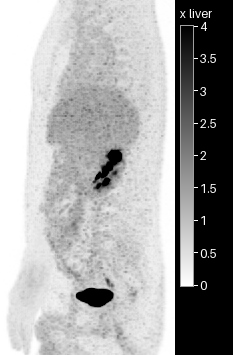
FDG PET maximum intensity projection (MIP), lateral view, front of the body on the left, from the shoulders to the upper thighs; darker means more uptake.
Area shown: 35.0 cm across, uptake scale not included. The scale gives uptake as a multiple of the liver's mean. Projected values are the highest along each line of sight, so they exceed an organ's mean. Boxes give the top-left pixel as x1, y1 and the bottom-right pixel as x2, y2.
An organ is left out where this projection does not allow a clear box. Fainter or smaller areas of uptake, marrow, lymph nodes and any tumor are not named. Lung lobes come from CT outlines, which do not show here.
Organs that stand out:
- Liver: x1=43 y1=80 x2=141 y2=178; projected value about 1.4 x the liver's mean
- Urinary bladder: x1=69 y1=283 x2=114 y2=309; peak above 4 times the liver's mean, the top of the scale
- Kidney region: x1=85 y1=138 x2=127 y2=201; peak above 4 times the liver's mean, the top of the scale